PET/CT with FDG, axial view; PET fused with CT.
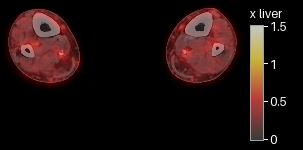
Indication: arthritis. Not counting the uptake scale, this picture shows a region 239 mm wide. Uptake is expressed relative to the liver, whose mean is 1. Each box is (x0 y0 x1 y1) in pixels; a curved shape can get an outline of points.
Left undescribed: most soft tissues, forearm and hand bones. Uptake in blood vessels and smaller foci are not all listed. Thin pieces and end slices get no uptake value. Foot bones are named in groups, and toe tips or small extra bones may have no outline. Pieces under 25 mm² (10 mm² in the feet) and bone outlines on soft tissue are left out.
The slice passes through the lower legs.
[{"structure": "left fibula", "location": "(212 41 224 54)"}, {"structure": "right fibula", "location": "(20 44 33 57)"}, {"structure": "left tibia", "location": "(185 12 213 36)", "uptake": "about 0.1 x liver"}, {"structure": "right tibia", "location": "(33 12 59 36)", "uptake": "about 0.1 x liver"}]